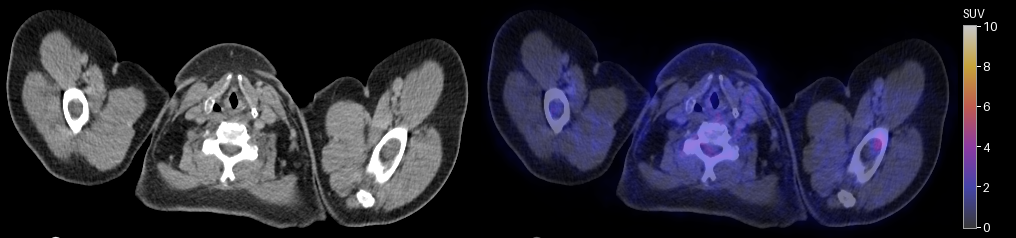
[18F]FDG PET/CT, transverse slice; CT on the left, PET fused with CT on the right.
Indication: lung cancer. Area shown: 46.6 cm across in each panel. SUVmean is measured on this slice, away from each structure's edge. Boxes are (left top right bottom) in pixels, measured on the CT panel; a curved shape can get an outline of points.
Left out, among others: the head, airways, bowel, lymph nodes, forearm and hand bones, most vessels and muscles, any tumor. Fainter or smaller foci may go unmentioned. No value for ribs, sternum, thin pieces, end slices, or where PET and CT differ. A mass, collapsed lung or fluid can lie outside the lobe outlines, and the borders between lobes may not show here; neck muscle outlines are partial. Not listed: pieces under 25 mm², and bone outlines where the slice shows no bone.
Level of the middle cervical spine.
[{"structure": "left paraspinal muscles (part)", "location": "(235 161 258 185)", "uptake": "mean SUV 1.3"}, {"structure": "right paraspinal muscles (part)", "location": "(193 156 217 180)", "uptake": "mean SUV 1.5"}, {"structure": "left humerus", "location": "(367 126 406 184)", "uptake": "mean SUV 1.6"}, {"structure": "right humerus", "location": "(63 87 88 133)", "uptake": "mean SUV 1.5"}, {"structure": "left scapula", "location": "(357 191 373 206)"}, {"structure": "cervical vertebrae (parts of two levels)", "location": "(221 123 243 129) and outline 219,127 221,134 228,139 217,144 222,155 232,158 242,151 242,146 232,141 244,132 244,127 249,136 246,145 257,147 255,158 239,158 232,164 234,179 227,175 222,180 226,169 224,161 214,152 202,149 206,139 215,141 218,138"}]